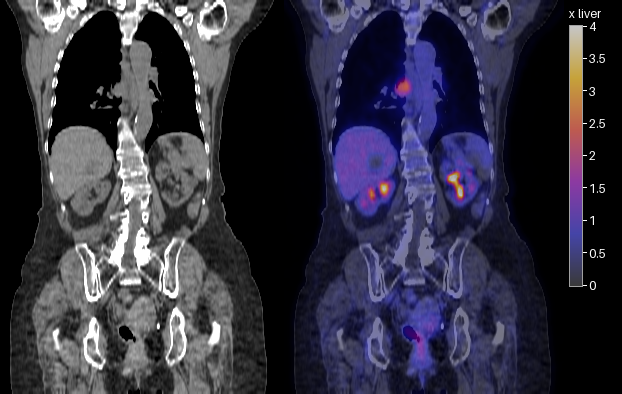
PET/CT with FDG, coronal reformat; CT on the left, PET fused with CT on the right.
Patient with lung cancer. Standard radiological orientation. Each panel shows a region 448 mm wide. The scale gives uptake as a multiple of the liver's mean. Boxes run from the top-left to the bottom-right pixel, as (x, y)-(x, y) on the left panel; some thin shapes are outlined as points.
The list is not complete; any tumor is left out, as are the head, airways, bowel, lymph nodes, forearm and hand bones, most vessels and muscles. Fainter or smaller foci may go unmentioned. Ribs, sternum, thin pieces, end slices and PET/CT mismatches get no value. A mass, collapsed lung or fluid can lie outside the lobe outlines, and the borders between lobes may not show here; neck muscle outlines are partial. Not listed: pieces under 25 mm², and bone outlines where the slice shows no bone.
The plane lies in the middle of the trunk.
[{"structure": "left kidney", "location": "(155, 163)-(196, 205)", "uptake": "about 1.0 x liver"}, {"structure": "right kidney", "location": "(72, 181)-(110, 215)", "uptake": "about 1.5 x liver"}, {"structure": "liver", "location": "(50, 128)-(112, 199)", "uptake": "here 1.0 times the whole liver's mean"}, {"structure": "lower lobe of the left lung", "location": "(146, 91)-(202, 149)", "uptake": "about 0.3 x liver"}, {"structure": "lower lobe of the right lung", "location": "(48, 66)-(121, 149)", "uptake": "about 0.4 x liver"}, {"structure": "upper lobe of the left lung", "location": "(136, 13)-(195, 102)", "uptake": "about 0.2 x liver"}, {"structure": "upper lobe of the right lung", "location": "(56, 13)-(121, 96)", "uptake": "about 0.2 x liver"}, {"structure": "spleen", "location": "(167, 131)-(208, 180) and (158, 134)-(174, 146)", "uptake": "about 0.7 x liver"}, {"structure": "stomach with its contents", "location": "(163, 141)-(170, 146)"}, {"structure": "aorta", "location": "(130, 41)-(152, 140)", "uptake": "about 0.8 x liver"}, {"structure": "pulmonary artery", "location": "(148, 69)-(157, 77)"}, {"structure": "left gluteus maximus", "location": "(209, 275)-(230, 324) and (213, 369)-(220, 380)", "uptake": "about 0.2 x liver"}, {"structure": "right gluteus maximus", "location": "(35, 278)-(64, 362) and (55, 366)-(61, 384)", "uptake": "about 0.3 x liver"}, {"structure": "left gluteus medius", "location": "(180, 247)-(212, 305)", "uptake": "about 0.2 x liver"}, {"structure": "right gluteus medius", "location": "(59, 247)-(83, 302)", "uptake": "about 0.3 x liver"}, {"structure": "left psoas muscle", "location": "(150, 178)-(163, 230)", "uptake": "about 0.2 x liver"}, {"structure": "right psoas muscle", "location": "(106, 184)-(118, 215)"}, {"structure": "left pelvic bone", "location": "(166, 306)-(185, 365)", "uptake": "about 0.3 x liver"}, {"structure": "left iliac bone", "location": "(163, 238)-(184, 296)", "uptake": "about 0.4 x liver"}, {"structure": "right iliac bone", "location": "(75, 244)-(99, 302)", "uptake": "about 0.4 x liver"}, {"structure": "right pelvic bone", "location": "(83, 319)-(105, 368)", "uptake": "about 0.3 x liver"}, {"structure": "sacrum", "location": "(95, 253)-(163, 293)", "uptake": "about 0.3 x liver"}, {"structure": "left clavicle", "location": "(176, 6)-(186, 15)"}, {"structure": "right clavicle", "location": "(71, 0)-(85, 8)"}, {"structure": "left femur", "location": "(209, 322)-(219, 346)"}, {"structure": "right femur", "location": "(53, 331)-(59, 349)"}, {"structure": "left humerus", "location": "(199, 0)-(226, 37)", "uptake": "about 0.1 x liver"}, {"structure": "right humerus", "location": "(36, 0)-(60, 21)", "uptake": "about 0.1 x liver"}, {"structure": "left scapula", "location": "(197, 22)-(209, 40) and (183, 16)-(193, 27)"}, {"structure": "right scapula", "location": "outline (71, 3) (73, 6) (77, 6) (76, 18) (64, 18) (61, 22) (61, 27) (55, 30) (54, 33) (50, 33) (45, 27) (45, 22) (55, 22) (59, 18) (62, 6) (63, 9) (66, 9)", "uptake": "about 0.3 x liver"}, {"structure": "vertebrae (parts of 11 levels)", "location": "(108, 0)-(124, 8) and (125, 0)-(152, 15) and (119, 16)-(137, 30) and (122, 28)-(133, 43) and (119, 122)-(131, 137) and (117, 138)-(139, 152) and (119, 153)-(145, 174) and (121, 172)-(149, 190) and (124, 191)-(149, 209) and (111, 210)-(128, 221) and (142, 213)-(148, 221) and (111, 222)-(127, 246) and (136, 228)-(149, 243) and (102, 241)-(123, 255) and (134, 241)-(151, 255)", "uptake": "about 0.6 x liver"}, {"structure": "right ribs", "location": "(117, 13)-(121, 18) and (80, 16)-(91, 24) and (66, 34)-(72, 43) and (58, 50)-(62, 58) and (54, 63)-(58, 71) and (52, 78)-(56, 87) and (51, 97)-(55, 105) and (48, 119)-(51, 127) and (45, 141)-(47, 152) and (50, 172)-(52, 180) and (62, 203)-(64, 212)"}, {"structure": "left ribs", "location": "(147, 3)-(162, 15) and (174, 25)-(181, 33) and (184, 41)-(189, 49) and (190, 56)-(194, 65) and (194, 72)-(197, 80) and (195, 84)-(199, 93) and (196, 103)-(200, 112) and (200, 122)-(204, 130) and (205, 144)-(208, 152) and (207, 169)-(209, 177)"}]
On PET there is increased uptake at (163, 172)-(179, 199), in or next to the left kidney (peak above the display maximum of 4 x liver). Increased uptake in or close to the right kidney lies at (85, 188)-(90, 199) and (95, 181)-(104, 193); brightest of these: peak above the display maximum of 4 x liver.
There is a focus of increased uptake in the chest, near the midline, next to the lower lobe of the right lung (up to 2.5 x liver), at (111, 78)-(127, 93).